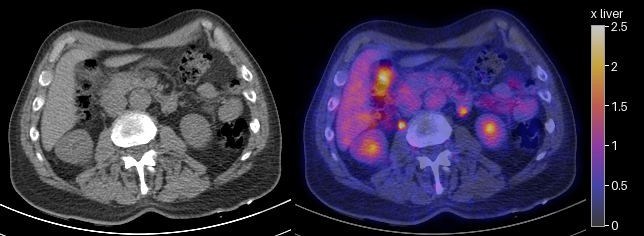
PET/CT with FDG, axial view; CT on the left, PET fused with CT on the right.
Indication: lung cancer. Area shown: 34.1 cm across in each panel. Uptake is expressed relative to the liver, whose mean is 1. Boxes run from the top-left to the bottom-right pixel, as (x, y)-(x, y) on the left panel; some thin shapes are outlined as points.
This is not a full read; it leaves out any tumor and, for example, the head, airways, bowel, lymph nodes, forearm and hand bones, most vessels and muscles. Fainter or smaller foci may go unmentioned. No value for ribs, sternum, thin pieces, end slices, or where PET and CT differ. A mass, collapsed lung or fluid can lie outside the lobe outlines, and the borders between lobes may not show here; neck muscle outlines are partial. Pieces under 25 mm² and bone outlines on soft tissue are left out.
Abdominal level.
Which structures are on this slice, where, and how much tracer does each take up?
The gallbladder is at (75, 63)-(94, 80). Left kidney, (180, 113)-(211, 147), mean uptake 1.3 times the liver's. The right kidney is at (55, 130)-(93, 162), mean uptake 1.3 times the liver's. Liver, (41, 49)-(94, 151) and (104, 54)-(139, 66), mean uptake on this slice 1.1 times the whole liver's mean. The pancreas is at (112, 74)-(141, 87). Stomach: (146, 61)-(157, 65). Aorta, (128, 89)-(150, 108), mean uptake 0.9 times the liver's. Inferior vena cava (104, 94)-(126, 114): mean uptake 0.9 times the liver's. Left deep back muscles (149, 161)-(204, 201): mean uptake 0.3 times the liver's. Right deep back muscles (84, 171)-(138, 203): mean uptake 0.4 times the liver's. Left psoas, (159, 127)-(183, 150), mean uptake 0.3 times the liver's. Right psoas (95, 131)-(113, 162): mean uptake 0.3 times the liver's. The vertebra is at (112, 115)-(154, 147) and outline (149, 152) (153, 152) (151, 155) (153, 164) (144, 163) (142, 165) (143, 182) (146, 187) (146, 191) (143, 193) (136, 166) (126, 167) (125, 158) (132, 158) (139, 162). The right ribs are at (39, 76)-(44, 84) and (32, 98)-(42, 110) and (30, 128)-(37, 139) and (37, 154)-(43, 163). The left ribs are at (245, 71)-(252, 80) and (244, 91)-(255, 101) and (251, 120)-(259, 132) and (242, 153)-(249, 159).
Increased uptake in or close to the left kidney lies at (192, 126)-(196, 130); peak uptake 2.3 times the liver's mean.
A focus of increased uptake lies at the edge of the gallbladder, at (84, 72)-(92, 86); peak over 2.5 x liver, where the scale ends.
There is also increased uptake at (104, 122)-(109, 127) (peak over 2.5 x liver, where the scale ends), outside the named organs.